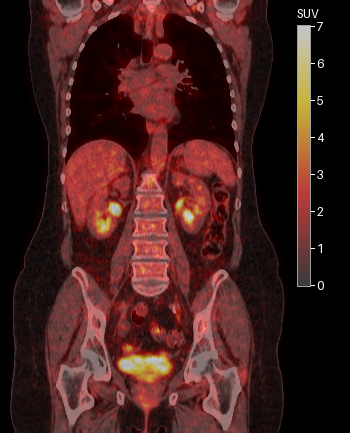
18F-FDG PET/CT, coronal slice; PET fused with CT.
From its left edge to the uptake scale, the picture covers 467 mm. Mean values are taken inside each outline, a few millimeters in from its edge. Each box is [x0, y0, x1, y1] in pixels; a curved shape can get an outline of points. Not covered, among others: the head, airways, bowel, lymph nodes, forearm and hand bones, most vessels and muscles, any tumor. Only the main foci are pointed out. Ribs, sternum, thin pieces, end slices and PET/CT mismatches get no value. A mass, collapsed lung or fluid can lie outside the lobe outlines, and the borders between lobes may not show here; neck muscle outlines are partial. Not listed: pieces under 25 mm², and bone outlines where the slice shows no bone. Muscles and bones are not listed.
The plane lies in the middle of the trunk.
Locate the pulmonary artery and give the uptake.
At [119, 69, 153, 89] and [157, 64, 175, 76]; SUVmean 1.5, below the liver.
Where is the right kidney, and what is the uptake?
At [87, 189, 116, 239] and [113, 176, 128, 194]; SUVmean 2.9, above the liver.
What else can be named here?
Right lower lobe: [66, 101, 147, 158]; SUVmean 0.5, well below the liver
Liver: [66, 141, 126, 226]; SUVmean 2.3
Right upper lobe: [71, 15, 140, 91]; SUVmean 0.5, well below the liver
Left kidney: [172, 172, 210, 233]; SUVmean 3.0, above the liver
Left upper lobe: [162, 15, 230, 111]; SUVmean 0.5, well below the liver
Stomach: [174, 146, 183, 155]
Aorta: [150, 126, 167, 171] and [155, 45, 172, 57]; SUVmean 1.9, below the liver
Left lower lobe: [168, 101, 236, 158]; SUVmean 0.5, well below the liver
Urinary bladder: [117, 358, 143, 374] and [159, 360, 170, 372]; peak above SUV 7, the top of the scale
Left atrium: [134, 84, 170, 117]; SUVmean 1.7, below the liver
Left adrenal gland: [179, 161, 182, 164]
Left iliac vein: [174, 300, 179, 308]
Right adrenal gland: [122, 165, 126, 171]
Spleen: [183, 141, 234, 185]; SUVmean 2.2, similar to the liver
Right middle lobe: [70, 86, 121, 111]; SUVmean 0.5, well below the liver
On PET there is increased uptake at [118, 354, 170, 381], in or next to the urinary bladder (peak above SUV 7, the top of the scale). Increased uptake in or close to the left kidney lies at [175, 199, 182, 209], [183, 210, 192, 224] and [194, 206, 198, 213]; brightest of these: peak above SUV 7, the top of the scale. On PET there is increased uptake at [96, 217, 109, 231], [97, 212, 99, 216] and [108, 202, 120, 216], in or next to the right kidney (brightest of these: peak above SUV 7, the top of the scale).
There is increased uptake at [126, 347, 130, 350] (peak SUV 4.7 in this picture).